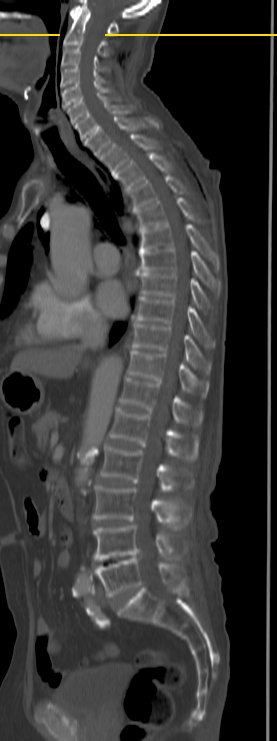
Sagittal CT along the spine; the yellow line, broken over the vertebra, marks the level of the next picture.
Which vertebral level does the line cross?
The slice is at C2.
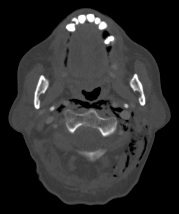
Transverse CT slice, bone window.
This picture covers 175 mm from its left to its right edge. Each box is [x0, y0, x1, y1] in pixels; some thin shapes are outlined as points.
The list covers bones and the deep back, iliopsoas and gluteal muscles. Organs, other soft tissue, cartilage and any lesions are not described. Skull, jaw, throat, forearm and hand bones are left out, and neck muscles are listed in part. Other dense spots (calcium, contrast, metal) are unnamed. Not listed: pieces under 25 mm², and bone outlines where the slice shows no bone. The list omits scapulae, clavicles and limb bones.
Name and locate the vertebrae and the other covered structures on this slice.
Labeled structures:
Part of C1: [80, 149, 105, 160]
C2 vertebra: [64, 109, 117, 136]